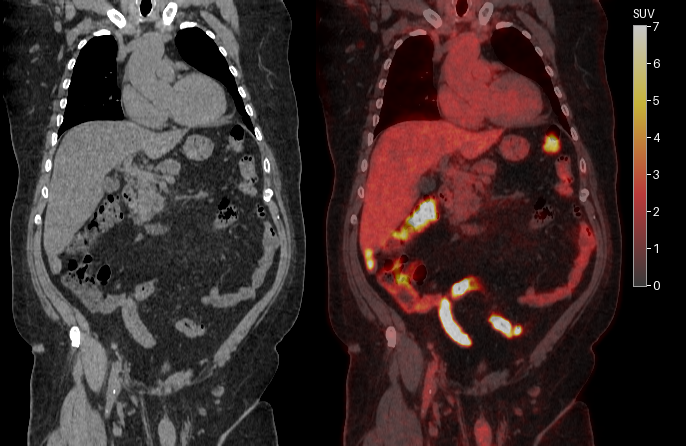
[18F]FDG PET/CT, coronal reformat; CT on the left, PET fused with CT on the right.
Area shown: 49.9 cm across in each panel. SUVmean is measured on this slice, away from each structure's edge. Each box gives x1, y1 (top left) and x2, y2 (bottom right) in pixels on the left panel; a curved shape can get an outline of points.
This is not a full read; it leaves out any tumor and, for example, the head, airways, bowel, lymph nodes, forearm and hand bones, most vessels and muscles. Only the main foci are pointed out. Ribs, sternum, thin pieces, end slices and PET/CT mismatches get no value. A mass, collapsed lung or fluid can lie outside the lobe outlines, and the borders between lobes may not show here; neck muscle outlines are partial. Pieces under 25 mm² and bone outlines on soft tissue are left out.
The plane lies in the middle of the trunk.
On this slice:
Gallbladder: x1=102 y1=177 x2=118 y2=191; SUVmean 0.4
Liver: x1=43 y1=121 x2=187 y2=256 and x1=143 y1=159 x2=145 y2=162; SUVmean 2.3 away from the focus
Right lower lobe: outline 76,119 93,120 79,121 78,123 65,128 58,135 58,131 63,121 75,121
Right middle lobe: x1=63 y1=84 x2=121 y2=120; SUVmean 0.6
Left upper lobe: outline 185,28 198,28 203,31 207,37 211,38 217,50 223,56 248,115 251,130 243,120 243,115 235,106 235,100 228,87 220,79 214,78 186,62 181,55 175,43 175,38 178,31; SUVmean 0.4
Right upper lobe: x1=68 y1=37 x2=116 y2=92; SUVmean 0.5
Pancreas: x1=135 y1=178 x2=161 y2=221 and x1=154 y1=159 x2=179 y2=176; SUVmean 1.4
Stomach: x1=183 y1=135 x2=213 y2=160; SUVmean 1.5
Left thyroid lobe: x1=146 y1=9 x2=157 y2=22
Right thyroid lobe: x1=129 y1=2 x2=140 y2=23; SUVmean 1.5
Myocardium: outline 188,73 203,73 207,75 217,82 223,91 226,109 220,120 212,125 207,125 206,127 179,125 171,120 165,111 165,108 170,108 183,119 192,119 193,121 207,119 218,111 218,94 203,79 193,78 176,90 172,88 175,80; SUVmean 1.1
Right atrium: x1=122 y1=89 x2=164 y2=127; SUVmean 2.0
Left ventricle: x1=164 y1=79 x2=218 y2=120; SUVmean 1.7
Aorta: x1=127 y1=37 x2=167 y2=100; SUVmean 1.9
Right external iliac or femoral artery: x1=107 y1=362 x2=120 y2=398; SUVmean 1.7
Right femoral vein: x1=116 y1=383 x2=118 y2=391
Portal and splenic vein: outline 132,154 131,165 138,170 153,173 157,177 156,181 131,176 121,170 122,161 and x1=160 y1=175 x2=173 y2=183; SUVmean 1.5
Pulmonary artery: x1=155 y1=59 x2=173 y2=79; SUVmean 2.0
Right iliopsoas: x1=80 y1=338 x2=106 y2=391; SUVmean 0.6
Right ilium: x1=69 y1=327 x2=79 y2=345; SUVmean 1.0
Left clavicle: x1=163 y1=3 x2=176 y2=25; SUVmean 0.7
Right clavicle: x1=107 y1=10 x2=125 y2=27; SUVmean 0.7
Right ribs: x1=94 y1=30 x2=109 y2=36 and x1=78 y1=40 x2=85 y2=48 and x1=68 y1=59 x2=74 y2=69 and x1=63 y1=80 x2=69 y2=88 and x1=60 y1=100 x2=65 y2=107 and x1=57 y1=115 x2=62 y2=125 and x1=52 y1=133 x2=56 y2=144 and x1=46 y1=159 x2=50 y2=170 and x1=42 y1=187 x2=47 y2=197 and x1=35 y1=215 x2=39 y2=223
Left ribs: x1=180 y1=23 x2=195 y2=29 and x1=207 y1=31 x2=213 y2=37 and x1=219 y1=47 x2=225 y2=57 and x1=229 y1=66 x2=236 y2=76 and x1=238 y1=87 x2=244 y2=97 and x1=245 y1=105 x2=251 y2=116 and x1=255 y1=128 x2=260 y2=141 and x1=264 y1=159 x2=268 y2=172 and x1=266 y1=189 x2=271 y2=198
Focal uptake at the edge of the liver, at x1=49 y1=250 x2=56 y2=268: peak above SUV 7, the top of the scale. A focus of increased uptake lies in the lower chest or upper abdomen, left of the midline, at x1=228 y1=135 x2=241 y2=151; peak SUV 6.6 in this picture.
Further areas of uptake in the abdomen or pelvis: x1=76 y1=199 x2=120 y2=239, x1=123 y1=299 x2=154 y2=345, x1=173 y1=315 x2=204 y2=337, x1=135 y1=278 x2=159 y2=296 and x1=80 y1=275 x2=92 y2=286; highest among them: peak above SUV 7, the top of the scale.